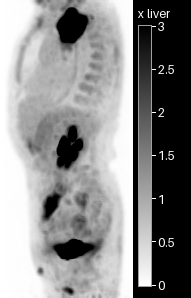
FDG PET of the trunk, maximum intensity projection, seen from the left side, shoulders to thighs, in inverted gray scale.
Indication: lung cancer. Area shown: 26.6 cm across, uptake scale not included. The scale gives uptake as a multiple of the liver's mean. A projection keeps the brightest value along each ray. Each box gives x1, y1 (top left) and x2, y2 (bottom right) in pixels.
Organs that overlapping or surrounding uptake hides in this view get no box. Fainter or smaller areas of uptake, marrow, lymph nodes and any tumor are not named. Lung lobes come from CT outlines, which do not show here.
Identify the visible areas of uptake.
From top to bottom:
- Stomach: x1=32 y1=107 x2=71 y2=168; peak uptake 1.7 times the liver's mean
- Urinary bladder: x1=44 y1=237 x2=98 y2=260; peak above 3 times the liver's mean, the top of the scale
- Kidney region: x1=47 y1=119 x2=84 y2=190; peak above 3 times the liver's mean, the top of the scale
An area of increased uptake lies at the level of the chest, covering x1=55 y1=7 x2=94 y2=53; peak above 3 times the liver's mean, the top of the scale. Focal uptake at the level of the region below the hip bones, at x1=63 y1=287 x2=73 y2=295: peak above 3 times the liver's mean, the top of the scale. There is a focus of increased uptake at the level of the pelvis (peak uptake 2.3 times the liver's mean), at x1=80 y1=194 x2=87 y2=208. Focal uptake at the level of the lower neck, at x1=59 y1=0 x2=72 y2=12: peak uptake 2.0 times the liver's mean. Focal uptake at the level of the lower neck, at x1=36 y1=0 x2=46 y2=5: peak uptake 1.9 times the liver's mean. A focus of increased uptake lies at the level of the lower neck, at x1=72 y1=0 x2=83 y2=8; peak uptake 1.7 times the liver's mean.
Further increased uptake at x1=43 y1=189 x2=62 y2=220 and x1=76 y1=218 x2=84 y2=222 (highest among them: peak above 3 times the liver's mean, the top of the scale) lies outside the named organs, though on this projection it may overlap them. There is also increased uptake at x1=95 y1=239 x2=100 y2=250 on this projection (peak uptake 2.4 times the liver's mean).